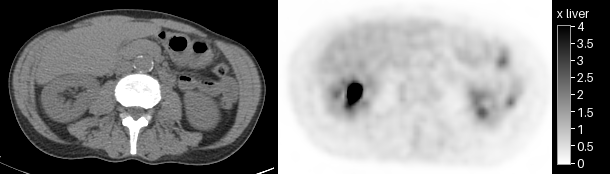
[18F]FDG PET/CT, transverse slice; left: CT; right: PET, darker meaning more uptake.
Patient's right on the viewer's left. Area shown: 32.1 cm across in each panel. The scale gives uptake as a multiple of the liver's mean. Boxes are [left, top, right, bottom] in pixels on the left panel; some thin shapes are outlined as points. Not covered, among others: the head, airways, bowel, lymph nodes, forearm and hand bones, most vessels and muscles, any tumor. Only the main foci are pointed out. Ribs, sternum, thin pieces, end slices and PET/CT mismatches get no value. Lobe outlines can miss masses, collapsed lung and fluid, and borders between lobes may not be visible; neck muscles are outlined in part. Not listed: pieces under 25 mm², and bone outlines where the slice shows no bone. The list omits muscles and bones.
Abdominal level.
Anatomy and uptake:
- Left kidney: [185, 93, 218, 129]; mean uptake 1.6 times the liver's
- Right kidney: [41, 73, 94, 121]; mean uptake 1.6 times the liver's
- Liver: [36, 18, 160, 84]; mean uptake on this slice 1.1 times the whole liver's mean
- Stomach: [161, 34, 212, 65]; mean uptake 0.8 times the liver's
- Aorta: [134, 55, 153, 71]; mean uptake 0.8 times the liver's
- Inferior vena cava: [116, 60, 131, 72]
On PET there is increased uptake at [198, 96, 201, 103] and [199, 107, 208, 117], in or next to the left kidney (brightest of these: peak uptake 2.6 times the liver's mean). On PET there is increased uptake at [56, 90, 62, 97] and [64, 79, 85, 111], in or next to the right kidney (brightest of these: peak over 4 x liver, where the scale ends).
There is increased uptake outside the named organs at [223, 58, 226, 63] (peak uptake 2.3 times the liver's mean).